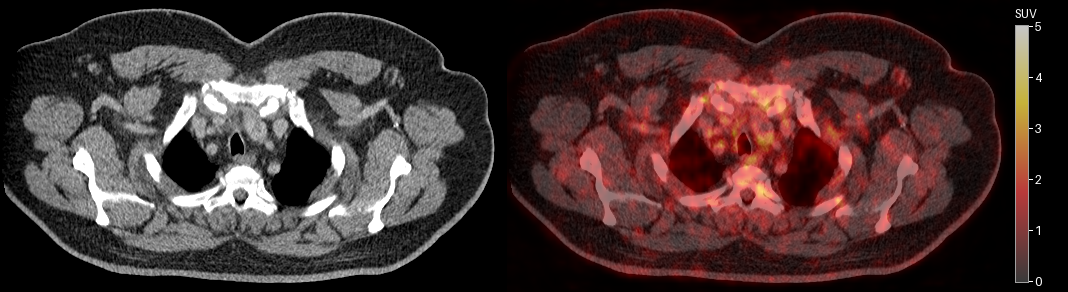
PET/CT with FDG, axial slice; CT on the left, PET fused with CT on the right.
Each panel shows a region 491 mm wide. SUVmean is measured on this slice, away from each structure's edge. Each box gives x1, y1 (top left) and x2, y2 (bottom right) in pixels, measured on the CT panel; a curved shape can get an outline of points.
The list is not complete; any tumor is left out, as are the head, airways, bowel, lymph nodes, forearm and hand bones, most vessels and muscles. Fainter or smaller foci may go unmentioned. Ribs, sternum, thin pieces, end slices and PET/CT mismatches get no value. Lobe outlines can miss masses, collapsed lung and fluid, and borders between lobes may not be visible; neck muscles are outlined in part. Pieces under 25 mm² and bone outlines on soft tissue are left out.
Lower neck and top of the chest.
Left upper lobe x1=274 y1=130 x2=328 y2=204: SUVmean about 0.6. Right upper lobe x1=164 y1=130 x2=216 y2=189: SUVmean about 0.8. Left thyroid lobe: x1=247 y1=120 x2=265 y2=138. The left deep back muscles are at x1=243 y1=210 x2=277 y2=235, SUVmean about 1.1. Right deep back muscles, x1=197 y1=205 x2=234 y2=234, SUVmean about 1.1. The left clavicle is at x1=260 y1=99 x2=278 y2=115. Right clavicle x1=204 y1=95 x2=226 y2=112: SUVmean about 1.6. Left scapula outline 398,156 410,166 410,170 395,180 393,193 380,211 382,226 378,230 369,231 370,215 361,209 346,209 330,215 337,206 343,208 360,199 372,203 384,197 390,186 391,167: SUVmean about 1.1. Right scapula outline 80,149 85,150 92,161 99,189 107,193 134,194 143,203 129,199 107,202 104,210 109,221 106,225 99,224 88,178 72,162: SUVmean about 1.0. Sternum: x1=211 y1=80 x2=274 y2=105. Vertebrae (parts of two levels): x1=226 y1=165 x2=257 y2=183 and x1=204 y1=185 x2=234 y2=210 and x1=244 y1=185 x2=273 y2=215. Right ribs: outline 186,96 194,98 193,114 176,134 164,143 164,133 174,123 and x1=146 y1=155 x2=159 y2=180 and outline 222,178 223,187 203,203 192,205 175,203 175,198 198,195 216,187. The left ribs are at outline 283,90 291,93 293,91 294,98 302,101 303,115 313,135 309,135 307,130 294,123 291,118 291,98 and x1=332 y1=147 x2=344 y2=175 and x1=257 y1=181 x2=271 y2=201 and x1=304 y1=196 x2=334 y2=215.